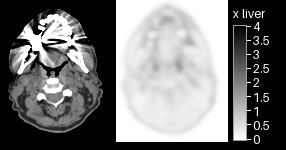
18F-FDG PET/CT, axial view; left: CT; right: PET, darker meaning more uptake.
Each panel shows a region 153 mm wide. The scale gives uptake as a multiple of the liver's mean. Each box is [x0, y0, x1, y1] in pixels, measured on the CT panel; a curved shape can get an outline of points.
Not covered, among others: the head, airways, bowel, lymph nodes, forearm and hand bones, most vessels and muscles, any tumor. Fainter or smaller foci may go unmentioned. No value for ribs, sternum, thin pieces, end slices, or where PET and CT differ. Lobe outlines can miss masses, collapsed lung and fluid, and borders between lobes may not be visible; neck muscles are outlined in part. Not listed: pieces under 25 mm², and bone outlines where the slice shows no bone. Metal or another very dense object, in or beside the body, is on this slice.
Level of the upper cervical spine.
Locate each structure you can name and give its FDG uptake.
Anatomy and uptake:
- Cervical vertebrae (parts of two levels): [47, 78, 58, 83] and [42, 84, 62, 92] and [63, 89, 71, 96] and [37, 93, 45, 99] and [53, 99, 62, 106]
Focal uptake at the level of the upper neck, left of the midline, in front of the spine, at [60, 62, 65, 69]: peak uptake 1.6 times the liver's mean.